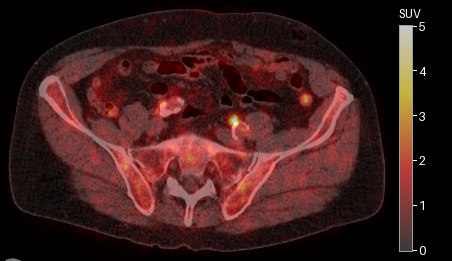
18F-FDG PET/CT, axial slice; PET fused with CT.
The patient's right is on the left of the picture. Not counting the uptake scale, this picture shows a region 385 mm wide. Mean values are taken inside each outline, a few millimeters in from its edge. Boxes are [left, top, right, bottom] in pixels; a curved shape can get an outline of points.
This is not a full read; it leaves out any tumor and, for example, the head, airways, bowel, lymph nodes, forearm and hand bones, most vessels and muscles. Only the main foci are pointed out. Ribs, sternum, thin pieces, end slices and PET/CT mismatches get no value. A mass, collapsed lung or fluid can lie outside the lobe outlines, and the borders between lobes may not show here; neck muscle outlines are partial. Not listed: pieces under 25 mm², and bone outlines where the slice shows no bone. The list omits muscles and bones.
Pelvis.
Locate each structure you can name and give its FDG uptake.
On this slice:
Left iliac artery: [232, 123, 247, 137]
Right iliac artery: [157, 97, 184, 116]; SUVmean 1.5
Left iliac vein: [215, 128, 244, 147]; SUVmean 0.9
Right iliac vein: [146, 118, 164, 134]
There is increased uptake outside the named organs at [230, 117, 237, 123] (peak above SUV 5, the top of the scale).